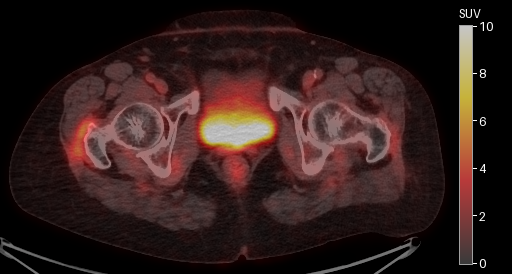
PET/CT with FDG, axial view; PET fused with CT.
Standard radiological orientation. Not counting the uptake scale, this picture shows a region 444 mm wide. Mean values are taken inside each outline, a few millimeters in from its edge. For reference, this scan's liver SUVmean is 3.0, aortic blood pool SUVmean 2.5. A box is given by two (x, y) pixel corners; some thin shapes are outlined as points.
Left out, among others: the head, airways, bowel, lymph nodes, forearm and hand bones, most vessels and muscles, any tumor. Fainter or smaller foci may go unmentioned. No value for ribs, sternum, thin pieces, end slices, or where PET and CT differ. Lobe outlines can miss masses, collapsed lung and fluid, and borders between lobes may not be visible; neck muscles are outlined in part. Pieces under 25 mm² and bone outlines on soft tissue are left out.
The slice passes through the pelvis.
[{"structure": "urinary bladder", "location": "(200, 70)-(275, 142)", "uptake": "peak above SUV 10, the top of the scale"}, {"structure": "left femoral artery", "location": "(313, 68)-(323, 78)"}, {"structure": "right femoral artery", "location": "(146, 73)-(155, 83)"}, {"structure": "left femoral vein", "location": "(301, 72)-(313, 88)"}, {"structure": "right femoral vein", "location": "(155, 79)-(167, 92)"}, {"structure": "left gluteus maximus", "location": "(268, 160)-(403, 223)", "uptake": "SUVmean 0.7"}, {"structure": "right gluteus maximus", "location": "(76, 165)-(211, 228)", "uptake": "SUVmean 0.7"}, {"structure": "right gluteus medius", "location": "(64, 119)-(80, 139)"}, {"structure": "left iliopsoas", "location": "(315, 73)-(357, 106)", "uptake": "SUVmean 0.9"}, {"structure": "right iliopsoas", "location": "(122, 78)-(153, 98)", "uptake": "SUVmean 1.1"}, {"structure": "left acetabulum, superior pubic ramus and ischium", "location": "outline (271, 86) (305, 105) (307, 108) (301, 122) (303, 131) (333, 148) (318, 172) (307, 174) (303, 171) (293, 117) (287, 110) (270, 107) (267, 93)", "uptake": "SUVmean 1.3"}, {"structure": "right acetabulum, superior pubic ramus and ischium", "location": "outline (194, 91) (198, 91) (198, 109) (177, 125) (169, 158) (170, 171) (166, 177) (160, 177) (137, 154) (168, 135) (169, 123) (160, 108)", "uptake": "SUVmean 1.3"}, {"structure": "left femur", "location": "(308, 99)-(390, 161)", "uptake": "SUVmean 0.8"}, {"structure": "right femur", "location": "(84, 102)-(163, 167)", "uptake": "SUVmean 0.8"}]
Increased uptake in or close to the urinary bladder lies at (199, 106)-(274, 150); peak above SUV 10, the top of the scale.
There is increased uptake at (79, 125)-(86, 137) and (75, 147)-(79, 153) (highest among them: peak SUV 5.1 in this picture).